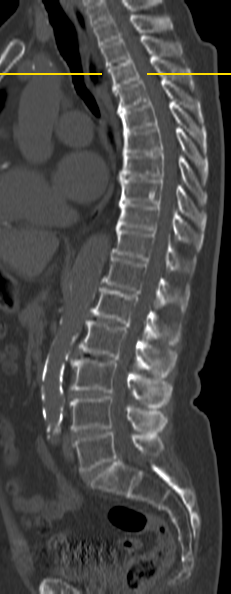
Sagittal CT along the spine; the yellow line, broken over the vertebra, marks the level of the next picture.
The line runs through the body of T4.
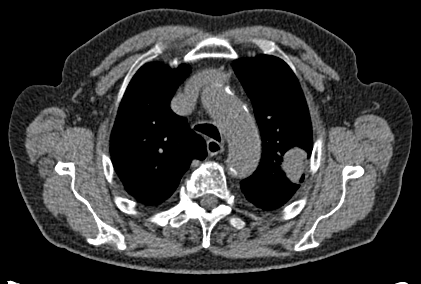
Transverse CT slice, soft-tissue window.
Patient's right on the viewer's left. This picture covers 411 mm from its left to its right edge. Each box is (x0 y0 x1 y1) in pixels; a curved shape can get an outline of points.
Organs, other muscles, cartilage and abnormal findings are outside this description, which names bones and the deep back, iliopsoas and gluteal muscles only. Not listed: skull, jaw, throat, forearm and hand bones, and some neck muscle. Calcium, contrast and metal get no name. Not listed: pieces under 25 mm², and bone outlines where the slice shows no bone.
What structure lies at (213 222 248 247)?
Left deep back muscles.
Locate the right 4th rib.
At (116 199 135 213).
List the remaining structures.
T4 vertebra: (188 163 228 198) and outline 187,208 203,209 206,213 229,208 229,212 218,219 209,231 209,244 206,247 203,245 203,225 199,218 186,212
Right 3rd rib: (103 156 112 182)
Right 2nd rib: outline 152,49 156,51 155,56 135,69 118,101 119,91 130,68 136,60 145,56
Right scapula: outline 59,162 73,164 75,190 103,222 123,236 123,248 111,240 98,244 88,241 98,233 96,221 88,207 75,196 71,177 56,171
Part of T5: (170 213 189 225) and (230 219 243 227) and (213 205 228 210) and (189 202 202 208)
Left scapula: outline 346,166 360,166 363,173 345,182 341,205 316,224 313,238 317,244 296,249 295,245 316,220 339,203 343,192 342,172
Right deep back muscles: (164 220 200 245)
Sternum: (186 37 236 60)
Left 2nd rib: (275 49 296 73)
Left 5th rib: (227 195 233 206)
Left 3rd rib: (310 142 320 173)
Right 5th rib: outline 181,191 184,191 189,197 186,206 163,225 152,221 152,218 172,209 180,202
Left 4th rib: (283 200 303 218)